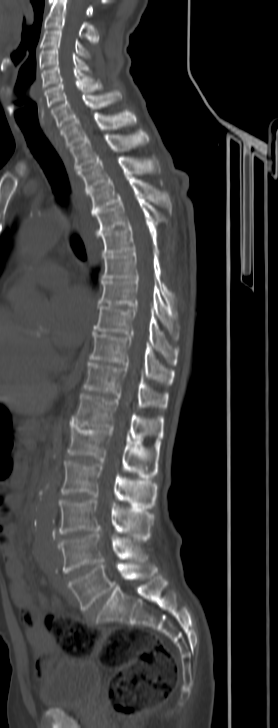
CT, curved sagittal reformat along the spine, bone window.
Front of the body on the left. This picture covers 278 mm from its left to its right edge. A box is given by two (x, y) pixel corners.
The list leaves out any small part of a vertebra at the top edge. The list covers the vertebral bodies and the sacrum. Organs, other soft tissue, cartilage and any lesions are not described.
The vertebral bodies shown are:
C2: (44, 0)-(66, 30) (cut by the top edge)
C3: (42, 31)-(60, 47)
C4: (39, 51)-(58, 66)
C5: (42, 70)-(60, 84)
C6: (46, 87)-(64, 103)
C7: (54, 104)-(73, 122)
T1: (62, 122)-(84, 143)
T2: (71, 142)-(95, 166)
T3: (80, 164)-(107, 187)
T4: (90, 185)-(117, 210)
T5: (96, 206)-(127, 229)
T6: (102, 230)-(134, 252)
T7: (104, 256)-(137, 277)
T8: (102, 281)-(138, 305)
T9: (98, 306)-(135, 333)
T10: (93, 334)-(130, 364)
T11: (85, 365)-(125, 394)
T12: (75, 396)-(116, 426)
L1: (69, 427)-(110, 457)
L2: (62, 461)-(100, 494)
L3: (60, 500)-(98, 530)
L4: (60, 534)-(100, 570)
L5: (71, 568)-(110, 608)
Sacrum and coccyx: (97, 582)-(196, 702)